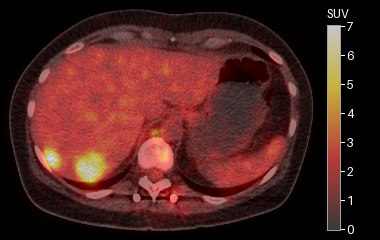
FDG PET/CT, axial view; fused image.
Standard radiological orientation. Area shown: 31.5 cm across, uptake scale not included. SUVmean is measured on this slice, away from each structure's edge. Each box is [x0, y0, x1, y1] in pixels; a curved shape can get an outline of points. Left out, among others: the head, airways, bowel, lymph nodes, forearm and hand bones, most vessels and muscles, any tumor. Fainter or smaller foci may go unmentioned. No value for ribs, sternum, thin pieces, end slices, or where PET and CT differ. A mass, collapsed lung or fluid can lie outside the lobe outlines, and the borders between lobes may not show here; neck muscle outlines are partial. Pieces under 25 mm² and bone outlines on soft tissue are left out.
The slice passes through the abdomen.
Structures:
Liver: [34, 43, 222, 181]; SUVmean 2.4
Left lower lobe: [206, 189, 227, 194]
Right lower lobe: [73, 177, 119, 188]
Spleen: [199, 137, 282, 187]; SUVmean 2.4
Stomach: [186, 55, 270, 159]; SUVmean 0.7
Aorta: [160, 120, 181, 141]; SUVmean 1.8
Left deep back muscles: [159, 192, 207, 213]; SUVmean 1.5
Right deep back muscles: [105, 188, 147, 210]; SUVmean 1.0
Vertebra: [139, 138, 172, 168] and [139, 180, 170, 201]
Right ribs: [66, 43, 82, 51] and [40, 69, 48, 81] and [28, 102, 33, 114] and [36, 146, 50, 170] and [85, 191, 110, 198]
Left ribs: [270, 52, 281, 62] and [288, 82, 295, 94] and [290, 118, 295, 134] and [262, 166, 276, 182] and [203, 197, 225, 204]
Focal uptake in the chest, right of the midline, next to the liver and the right lower lobe, at [75, 152, 105, 183]: peak above SUV 7, the top of the scale.
There is increased uptake at [43, 149, 60, 168] (peak above SUV 7, the top of the scale).